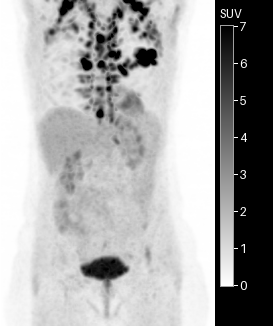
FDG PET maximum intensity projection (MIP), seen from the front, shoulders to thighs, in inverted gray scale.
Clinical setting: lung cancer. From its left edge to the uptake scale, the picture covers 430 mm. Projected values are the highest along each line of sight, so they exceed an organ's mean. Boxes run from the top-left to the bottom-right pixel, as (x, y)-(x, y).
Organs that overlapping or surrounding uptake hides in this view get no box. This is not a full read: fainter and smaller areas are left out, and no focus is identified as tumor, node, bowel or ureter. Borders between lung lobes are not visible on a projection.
| Structure | Location | Uptake |
|---|---|---|
| liver | (37, 106)-(127, 176) | projected value about SUV 2.1 |
| spleen | (118, 107)-(161, 144) | projected value about SUV 1.7 |
| left kidney | (108, 113)-(150, 170) | peak SUV 5.3 in this picture |
| right kidney | (52, 147)-(83, 204) | peak SUV 4.0 in this picture |
| urinary bladder | (76, 254)-(129, 281) | peak above SUV 7, the top of the scale |
An area of increased uptake lies in the left lung field, in or next to the left upper lobe, covering (116, 47)-(158, 78); peak above SUV 7, the top of the scale. A focus of increased uptake lies in the right lung field, in or next to the right lower lobe, at (79, 57)-(93, 72); peak above SUV 7, the top of the scale. Increased uptake in the chest, near the midline covers (93, 16)-(121, 71) (peak above SUV 7, the top of the scale). A focus of increased uptake lies at the levels from the lower neck down to the chest, near the midline, at (111, 0)-(127, 21); peak above SUV 7, the top of the scale. Increased uptake in the chest, near the midline covers (91, 85)-(104, 125) (peak above SUV 7, the top of the scale). Increased uptake at the levels from the lower neck down to the chest, right of the midline covers (43, 0)-(101, 45) (peak above SUV 7, the top of the scale).
Further areas of uptake project over the abdomen or pelvis at (103, 279)-(109, 287); peak SUV 5.0 in this picture.